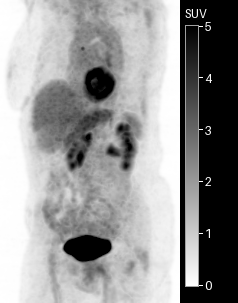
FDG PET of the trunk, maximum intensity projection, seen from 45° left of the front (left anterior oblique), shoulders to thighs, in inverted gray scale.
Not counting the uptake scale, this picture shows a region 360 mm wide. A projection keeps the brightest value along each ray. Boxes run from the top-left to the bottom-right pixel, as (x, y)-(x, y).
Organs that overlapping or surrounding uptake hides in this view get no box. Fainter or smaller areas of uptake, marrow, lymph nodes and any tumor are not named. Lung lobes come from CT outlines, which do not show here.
Visible uptake, head to foot:
- Heart: (59, 56)-(117, 110); peak above SUV 5, the top of the scale
- Liver: (30, 79)-(99, 155); projected value about SUV 2.7
- Left kidney: (111, 121)-(139, 174); peak above SUV 5, the top of the scale
- Right kidney: (64, 127)-(97, 173); peak above SUV 5, the top of the scale
- Urinary bladder: (61, 233)-(113, 263); peak above SUV 5, the top of the scale